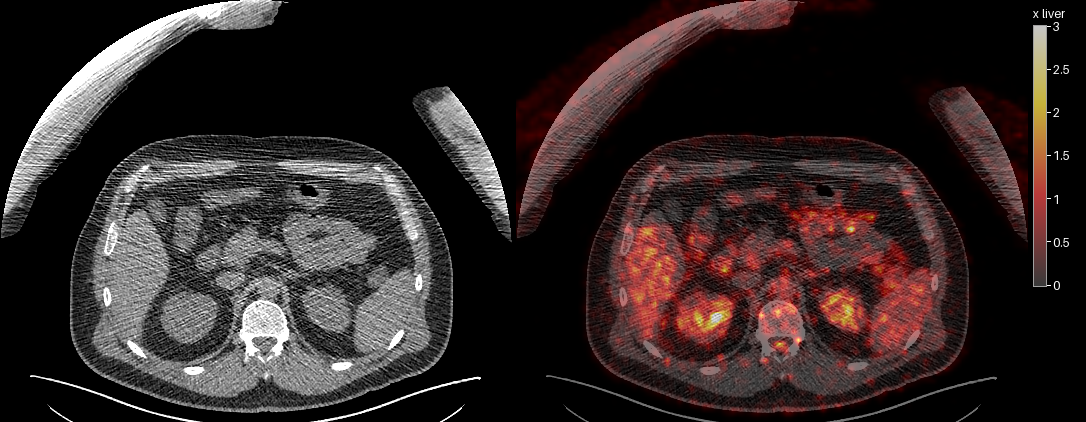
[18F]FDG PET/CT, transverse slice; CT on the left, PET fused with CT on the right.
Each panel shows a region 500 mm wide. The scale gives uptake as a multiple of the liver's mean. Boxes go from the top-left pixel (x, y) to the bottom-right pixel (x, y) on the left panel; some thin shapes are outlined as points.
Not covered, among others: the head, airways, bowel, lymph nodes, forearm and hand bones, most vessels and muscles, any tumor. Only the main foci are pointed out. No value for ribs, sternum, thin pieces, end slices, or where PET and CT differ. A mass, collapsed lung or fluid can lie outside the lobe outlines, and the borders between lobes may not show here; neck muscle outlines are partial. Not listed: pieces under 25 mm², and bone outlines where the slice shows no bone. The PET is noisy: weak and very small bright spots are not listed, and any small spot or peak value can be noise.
Abdominal level.
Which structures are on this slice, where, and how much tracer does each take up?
Left adrenal gland: (288, 271) to (307, 281). Gallbladder (147, 196) to (168, 226): mean uptake 0.0 times the liver's. Left kidney (304, 288) to (347, 332): mean uptake 1.4 times the liver's. Right kidney (163, 296) to (215, 342): mean uptake 1.5 times the liver's. Liver (110, 208) to (171, 345): mean uptake on this slice 0.9 times the whole liver's mean. Pancreas, (222, 227) to (258, 266), mean uptake 0.5 times the liver's. Spleen, (353, 267) to (413, 353), mean uptake 0.8 times the liver's. The aorta is at (256, 276) to (281, 298), mean uptake 0.8 times the liver's. The inferior vena cava is at (216, 271) to (243, 290), mean uptake 0.3 times the liver's. Portal and splenic vein at (247, 240) to (287, 256). Left deep back muscles, (274, 354) to (336, 390), mean uptake 0.1 times the liver's. Right deep back muscles (191, 357) to (259, 393): mean uptake 0.1 times the liver's. Vertebra (240, 300) to (288, 351): mean uptake 0.7 times the liver's. Right ribs: (104, 231) to (116, 254) and (104, 289) to (110, 305) and (129, 341) to (145, 357) and (186, 368) to (203, 374). The left ribs are at (415, 275) to (420, 290) and (388, 331) to (402, 350) and (331, 363) to (350, 370).
On PET there is increased uptake at (330, 306) to (335, 314), in or next to the left kidney (peak uptake 2.7 times the liver's mean). On PET there is increased uptake at (180, 314) to (185, 324) and (191, 312) to (207, 327), in or next to the right kidney (highest among them: peak over 3 x liver, where the scale ends).